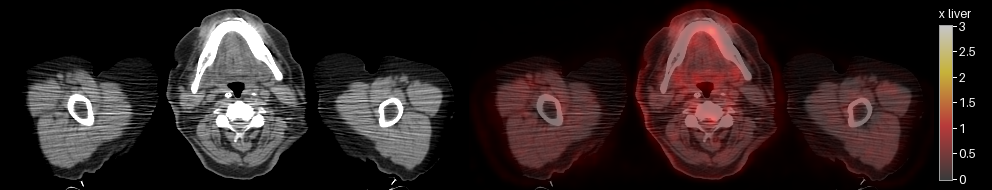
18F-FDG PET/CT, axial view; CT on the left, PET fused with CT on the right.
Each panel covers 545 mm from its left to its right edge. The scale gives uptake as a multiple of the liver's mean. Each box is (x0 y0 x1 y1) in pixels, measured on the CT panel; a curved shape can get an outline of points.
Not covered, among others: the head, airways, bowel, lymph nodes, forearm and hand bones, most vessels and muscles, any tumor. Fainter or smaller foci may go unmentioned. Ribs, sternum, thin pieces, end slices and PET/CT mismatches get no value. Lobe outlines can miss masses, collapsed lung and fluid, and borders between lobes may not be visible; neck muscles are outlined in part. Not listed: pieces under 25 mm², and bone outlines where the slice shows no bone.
Level of the middle cervical spine.
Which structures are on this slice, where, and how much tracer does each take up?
Left humerus (379 97 402 126): mean uptake 0.3 times the liver's. The right humerus is at (68 94 93 125), mean uptake 0.2 times the liver's. Cervical vertebrae (parts of two levels) at (227 102 251 118) and (259 108 264 112) and (216 112 230 125) and (252 115 262 122) and (245 122 262 129) and (221 124 231 128) and (235 133 243 141).